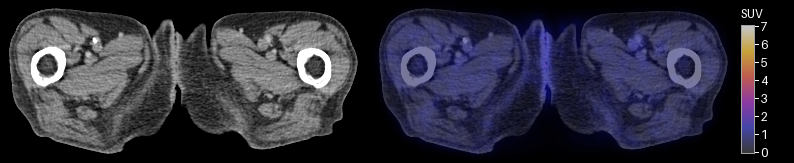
18F-FDG PET/CT, axial slice; left: CT; right: fused PET/CT.
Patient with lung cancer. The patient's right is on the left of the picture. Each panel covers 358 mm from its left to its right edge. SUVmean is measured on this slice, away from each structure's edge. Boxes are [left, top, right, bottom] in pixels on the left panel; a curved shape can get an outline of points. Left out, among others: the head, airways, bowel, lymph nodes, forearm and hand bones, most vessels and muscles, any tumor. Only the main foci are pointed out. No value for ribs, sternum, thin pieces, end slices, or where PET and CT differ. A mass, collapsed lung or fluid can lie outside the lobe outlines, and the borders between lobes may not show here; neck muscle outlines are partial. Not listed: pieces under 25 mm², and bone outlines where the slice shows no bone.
Upper thighs.
Left gluteus maximus [269, 94, 319, 135]: SUVmean about 0.6. Right gluteus maximus, [38, 97, 96, 140], SUVmean about 0.6. The left femur is at [297, 47, 331, 88], SUVmean about 0.6. The right femur is at [31, 46, 65, 86], SUVmean about 0.6.